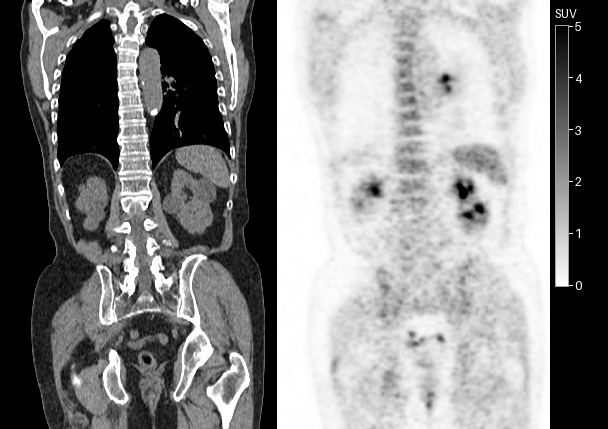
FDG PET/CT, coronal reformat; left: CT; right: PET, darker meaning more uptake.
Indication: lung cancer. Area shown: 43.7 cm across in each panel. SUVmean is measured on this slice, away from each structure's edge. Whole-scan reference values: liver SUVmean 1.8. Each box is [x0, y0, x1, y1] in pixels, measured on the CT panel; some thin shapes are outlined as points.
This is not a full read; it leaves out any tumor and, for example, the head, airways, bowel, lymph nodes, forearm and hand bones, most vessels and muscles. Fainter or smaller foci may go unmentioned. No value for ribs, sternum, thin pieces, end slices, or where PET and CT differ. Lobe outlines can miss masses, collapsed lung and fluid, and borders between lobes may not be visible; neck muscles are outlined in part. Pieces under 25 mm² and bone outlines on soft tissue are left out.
The plane lies in the back part of the trunk.
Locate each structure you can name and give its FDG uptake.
Left kidney, [168, 169, 212, 233], SUVmean 2.2, above the liver. The right kidney is at [75, 176, 107, 228], SUVmean 1.7, similar to the liver. The left lower lobe is at [150, 67, 229, 166], SUVmean 0.4, well below the liver. Right lower lobe [57, 66, 117, 168]: SUVmean 0.3, well below the liver. Left upper lobe [145, 15, 214, 74]: SUVmean 0.4, well below the liver. Right upper lobe [62, 21, 114, 80]: SUVmean 0.4, well below the liver. Spleen [175, 144, 228, 186]: SUVmean 2.0, similar to the liver. Aorta, [139, 49, 163, 113], SUVmean 1.1, below the liver. Left deep back muscles at [136, 0, 148, 6]. Right deep back muscles [106, 0, 124, 8]: SUVmean 1.1. Right gluteus maximus, [51, 298, 79, 370], SUVmean 0.8. Left gluteus medius, [195, 260, 249, 353], SUVmean 0.9. Right gluteus medius [80, 272, 100, 327]: SUVmean 0.8. Left gluteus minimus: [208, 332, 224, 347]. Left psoas, outline 154,187 160,200 161,213 165,217 166,226 174,241 159,226 159,221 153,211, SUVmean 0.8. Right psoas [109, 182, 118, 226]: SUVmean 1.2. Left ilium, acetabulum and ischium outline 195,253 196,255 200,253 205,258 198,262 191,275 191,293 193,294 198,315 198,327 205,333 212,351 207,359 195,369 183,396 179,400 175,400 173,392 180,381 182,370 181,352 188,335 194,331 195,327 190,319 178,316 181,306 180,268 186,257: SUVmean 1.4. Right hip bone, [102, 350, 127, 404], SUVmean 1.6. Right ilium [96, 264, 114, 325]: SUVmean 1.8. Sacrum [112, 281, 160, 321] and [155, 275, 179, 314]: SUVmean 1.6. The left clavicle is at [180, 0, 188, 5]. Right clavicle: [57, 0, 70, 5]. The left femur is at [207, 352, 248, 428], SUVmean 0.8. Right femur: [73, 377, 80, 387]. The left humerus is at [207, 0, 233, 6], SUVmean 0.5. Left scapula, outline 208,2 214,7 227,7 229,38 234,49 237,69 237,91 235,106 232,110 230,108 230,67 222,32 218,22 209,12 and [190, 0, 197, 6], SUVmean 1.1. The right scapula is at outline 32,0 42,0 39,6 42,25 48,30 57,26 58,30 46,37 41,54 50,98 45,95 43,85 40,61 43,36 32,12, SUVmean 0.8. The vertebrae (parts of 17 levels) are at [124, 2, 138, 12] and [107, 7, 128, 21] and [134, 7, 151, 20] and [118, 21, 127, 35] and [131, 21, 142, 38] and [118, 37, 138, 53] and [117, 52, 137, 66] and [117, 67, 135, 80] and [117, 81, 139, 95] and [118, 94, 141, 108] and [118, 109, 144, 123] and [117, 124, 146, 140] and [117, 141, 147, 154] and [118, 157, 150, 173] and [120, 176, 150, 194] and [120, 197, 150, 211] and [144, 219, 156, 229] and [115, 223, 130, 231] and [123, 238, 135, 261] and [147, 238, 158, 254] and [162, 240, 170, 244] and [112, 245, 116, 250] and [150, 255, 163, 276] and [123, 259, 137, 280], SUVmean 2.0. Right ribs at [89, 13, 99, 20] and [111, 24, 116, 29] and [115, 34, 120, 42] and [67, 36, 75, 46] and [58, 54, 64, 65] and [54, 69, 59, 80] and [53, 84, 58, 93] and [51, 99, 57, 108] and [51, 112, 56, 123] and [51, 133, 56, 143] and [54, 159, 59, 169] and [58, 184, 63, 194] and [65, 210, 69, 218]. The left ribs are at [151, 9, 163, 14] and [181, 19, 196, 29] and [141, 24, 146, 31] and [140, 37, 143, 42] and [203, 39, 212, 48] and [211, 56, 218, 65] and [215, 71, 222, 80] and [217, 88, 224, 96] and [219, 103, 226, 115] and [224, 122, 230, 134] and [230, 146, 234, 158] and [230, 172, 236, 183] and [227, 200, 231, 209].
Increased uptake in or close to the left kidney lies at [179, 182, 194, 198], [186, 212, 194, 218] and [198, 204, 205, 213]; highest among them: peak above SUV 5, the top of the scale. On PET there is increased uptake at [93, 185, 101, 194], in or next to the right kidney (peak above SUV 5, the top of the scale).
Focal uptake in the chest, left of the midline, next to the left lower lobe, at [163, 73, 174, 93]: peak above SUV 5, the top of the scale.